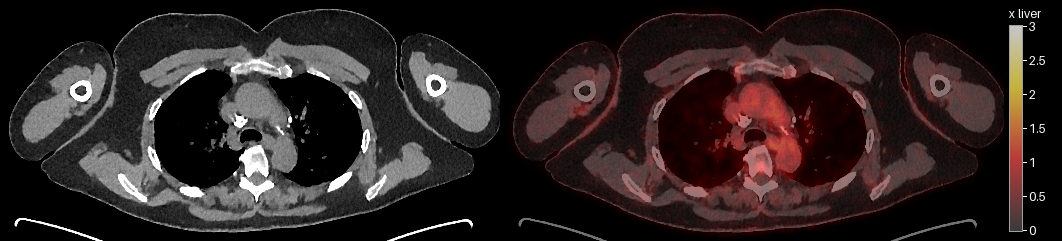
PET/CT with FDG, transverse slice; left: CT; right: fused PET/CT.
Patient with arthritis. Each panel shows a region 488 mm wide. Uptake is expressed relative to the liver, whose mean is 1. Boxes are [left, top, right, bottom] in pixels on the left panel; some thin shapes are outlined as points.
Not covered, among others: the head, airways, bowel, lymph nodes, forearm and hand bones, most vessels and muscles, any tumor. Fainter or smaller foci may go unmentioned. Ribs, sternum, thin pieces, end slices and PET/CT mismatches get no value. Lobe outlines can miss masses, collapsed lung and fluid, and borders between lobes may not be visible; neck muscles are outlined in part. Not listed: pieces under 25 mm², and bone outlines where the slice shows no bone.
Thoracic level.
| Structure | Location | Uptake |
|---|---|---|
| left lower lobe | [286, 131, 362, 186] | mean uptake 0.2 times the liver's |
| right lower lobe | [160, 158, 236, 188] | mean uptake 0.3 times the liver's |
| left upper lobe | [270, 72, 362, 156] | mean uptake 0.2 times the liver's |
| right upper lobe | [154, 69, 242, 171] | mean uptake 0.2 times the liver's |
| aorta | [235, 83, 271, 117] and [272, 138, 297, 173] | mean uptake 0.9 times the liver's |
| left deep back muscles | [262, 189, 295, 208] | mean uptake 0.3 times the liver's |
| right deep back muscles | [220, 189, 253, 209] | mean uptake 0.4 times the liver's |
| left humerus | [427, 74, 446, 96] | mean uptake 0.2 times the liver's |
| right humerus | [69, 80, 91, 100] | mean uptake 0.2 times the liver's |
| left scapula | [367, 178, 385, 197] | - |
| right scapula | [118, 174, 145, 200] | - |
| sternum | [233, 59, 282, 74] | - |
| vertebra | [240, 149, 267, 177] and [239, 179, 273, 200] | mean uptake 0.7 times the liver's |
| right ribs | [180, 69, 204, 84] and [149, 99, 161, 120] and [149, 149, 162, 172] and [180, 187, 211, 196] | - |
| left ribs | [308, 70, 328, 80] and [349, 92, 361, 109] and [362, 132, 368, 154] and [326, 173, 350, 191] | - |